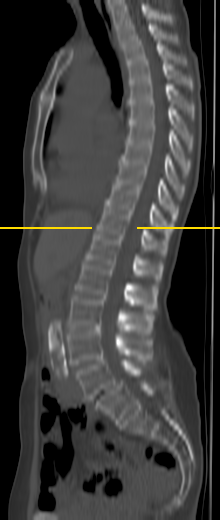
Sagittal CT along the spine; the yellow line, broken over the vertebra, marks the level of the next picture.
Level: T11.
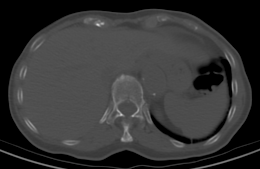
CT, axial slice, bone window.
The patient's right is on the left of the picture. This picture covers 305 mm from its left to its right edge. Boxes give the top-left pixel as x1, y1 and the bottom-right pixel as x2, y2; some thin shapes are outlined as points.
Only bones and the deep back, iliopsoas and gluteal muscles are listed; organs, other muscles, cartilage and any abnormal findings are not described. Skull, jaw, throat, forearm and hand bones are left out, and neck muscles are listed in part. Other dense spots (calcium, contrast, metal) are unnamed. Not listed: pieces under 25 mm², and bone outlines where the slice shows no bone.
| Structure | Location |
|---|---|
| part of T10 | x1=121 y1=123 x2=131 y2=141 |
| T11 | x1=106 y1=76 x2=143 y2=126 |
| left rib 6 | x1=225 y1=52 x2=234 y2=66 |
| left rib 7 | x1=232 y1=80 x2=236 y2=95 |
| left rib 8 | x1=228 y1=106 x2=235 y2=120 |
| left rib 9 | x1=205 y1=134 x2=219 y2=145 |
| left rib 10 | x1=170 y1=140 x2=183 y2=146 |
| left rib 11 | x1=145 y1=111 x2=151 y2=123 |
| right rib 6 | x1=31 y1=38 x2=42 y2=50 |
| right rib 7 | x1=20 y1=66 x2=25 y2=78 |
| right rib 8 | x1=18 y1=89 x2=22 y2=103 |
| right rib 9 | x1=24 y1=118 x2=36 y2=132 |
| right rib 10 | x1=63 y1=141 x2=78 y2=144 |
| right rib 11 | x1=99 y1=109 x2=110 y2=123 |
| left paraspinal muscles | x1=132 y1=126 x2=169 y2=150 |
| right paraspinal muscles | x1=85 y1=125 x2=121 y2=147 |